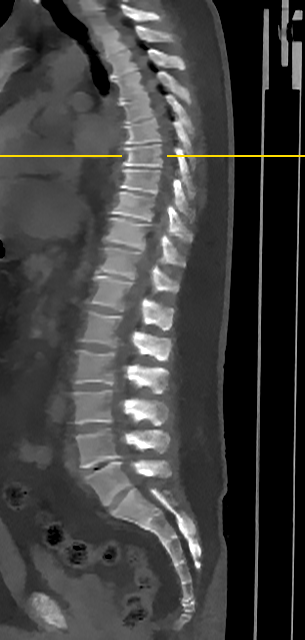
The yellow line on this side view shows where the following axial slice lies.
Level: T7.
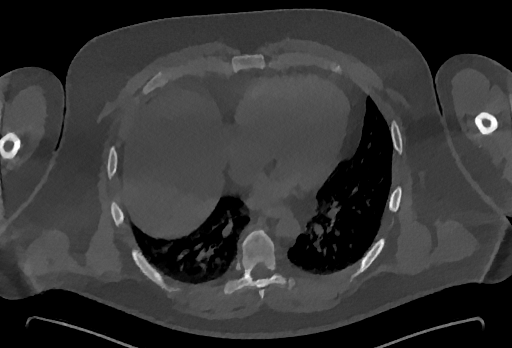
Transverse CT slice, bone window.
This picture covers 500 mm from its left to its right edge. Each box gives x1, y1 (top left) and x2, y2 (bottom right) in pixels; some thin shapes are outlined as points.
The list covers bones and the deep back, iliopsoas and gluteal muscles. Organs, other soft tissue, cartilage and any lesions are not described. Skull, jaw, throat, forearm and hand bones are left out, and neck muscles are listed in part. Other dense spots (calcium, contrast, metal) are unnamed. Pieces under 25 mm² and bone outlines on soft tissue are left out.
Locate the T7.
At x1=242 y1=230 x2=275 y2=272 and x1=224 y1=276 x2=284 y2=294.
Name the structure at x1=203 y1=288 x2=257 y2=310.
Right paraspinal muscles.
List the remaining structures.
Part of T6: x1=259 y1=290 x2=264 y2=297
Left rib 7: outline 380,239 384,239 384,246 380,248 379,253 362,272 351,279 360,269 363,257
Left rib 5: x1=391 y1=120 x2=400 y2=153
Right rib 5: x1=107 y1=147 x2=116 y2=178
Right rib 4: x1=143 y1=73 x2=163 y2=93
Left paraspinal muscles: x1=268 y1=285 x2=319 y2=306
Left rib 4: x1=331 y1=64 x2=340 y2=72
Sternum: x1=231 y1=54 x2=265 y2=72
Left humerus: x1=474 y1=110 x2=498 y2=134
Right rib 7: outline 132,250 140,253 146,263 159,274 162,283 174,290 164,289 149,278 135,263 and x1=236 y1=263 x2=240 y2=270
Right rib 6: x1=111 y1=202 x2=122 y2=226
Left rib 6: x1=389 y1=187 x2=400 y2=210
Right humerus: x1=0 y1=132 x2=20 y2=158